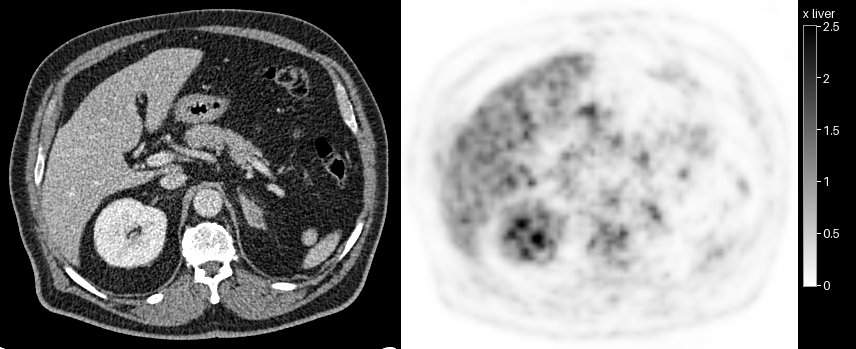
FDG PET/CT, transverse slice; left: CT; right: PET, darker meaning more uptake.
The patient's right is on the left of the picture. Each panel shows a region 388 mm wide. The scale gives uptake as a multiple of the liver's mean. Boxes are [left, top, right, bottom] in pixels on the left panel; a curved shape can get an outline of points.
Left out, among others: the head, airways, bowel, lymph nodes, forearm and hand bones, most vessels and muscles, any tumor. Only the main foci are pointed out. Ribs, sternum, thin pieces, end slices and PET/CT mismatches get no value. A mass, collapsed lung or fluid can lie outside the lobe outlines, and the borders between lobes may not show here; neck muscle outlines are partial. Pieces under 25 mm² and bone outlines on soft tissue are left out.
The slice passes through the abdomen.
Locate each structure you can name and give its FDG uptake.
On this slice:
- Left adrenal gland: [238, 193, 262, 224]
- Right kidney: [94, 199, 167, 266]; mean uptake 1.2 times the liver's
- Liver: [41, 48, 202, 264]; mean uptake on this slice 1.0 times the whole liver's mean
- Pancreas: [184, 124, 260, 164]; mean uptake 0.7 times the liver's
- Spleen: [303, 231, 339, 267] and [305, 233, 314, 243]; mean uptake 0.5 times the liver's
- Stomach: [174, 93, 228, 123]; mean uptake 0.8 times the liver's
- Aorta: [194, 188, 222, 216]; mean uptake 0.8 times the liver's
- Inferior vena cava: [160, 171, 187, 189]; mean uptake 0.6 times the liver's
- Portal and splenic vein: [146, 151, 173, 166] and [251, 157, 270, 176]; mean uptake 0.7 times the liver's
- Left deep back muscles: [220, 274, 288, 315]; mean uptake 0.2 times the liver's
- Right deep back muscles: [140, 282, 207, 321]; mean uptake 0.2 times the liver's
- Vertebrae (parts of two levels): [183, 224, 233, 278] and [197, 273, 230, 303]; mean uptake 1.0 times the liver's
- Right ribs: [35, 145, 43, 183] and [66, 267, 105, 297] and [148, 294, 160, 303]
- Left ribs: [346, 114, 356, 130] and [341, 222, 362, 255] and [274, 284, 296, 289]
Increased uptake in or close to the right kidney lies at [108, 232, 113, 237], [116, 220, 125, 228] and [131, 233, 141, 245]; highest among them: peak above 2.5 times the liver's mean, the top of the scale.